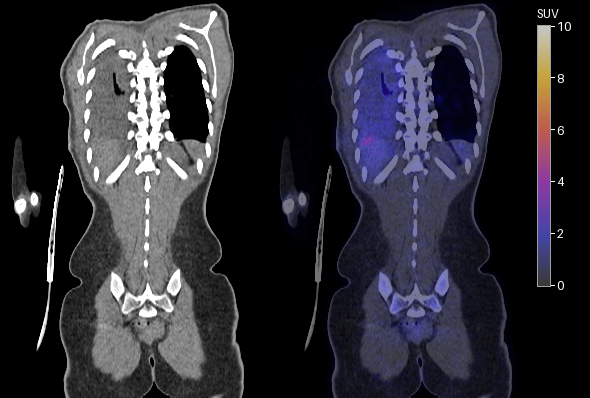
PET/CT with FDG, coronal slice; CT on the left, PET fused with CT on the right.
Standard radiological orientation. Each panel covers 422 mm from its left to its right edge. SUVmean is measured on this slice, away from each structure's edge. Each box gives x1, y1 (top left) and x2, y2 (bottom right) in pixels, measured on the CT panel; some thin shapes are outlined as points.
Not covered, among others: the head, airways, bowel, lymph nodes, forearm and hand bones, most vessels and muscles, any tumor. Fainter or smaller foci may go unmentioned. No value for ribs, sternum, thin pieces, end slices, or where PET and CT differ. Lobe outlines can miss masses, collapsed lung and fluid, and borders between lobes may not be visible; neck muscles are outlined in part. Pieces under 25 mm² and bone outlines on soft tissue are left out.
The plane lies in the back part of the trunk.
[{"structure": "liver", "location": "x1=93 y1=141 x2=116 y2=170", "uptake": "mean SUV 2.0"}, {"structure": "lower lobe of the left lung", "location": "x1=164 y1=47 x2=207 y2=142", "uptake": "mean SUV 0.5"}, {"structure": "lower lobe of the right lung", "location": "x1=112 y1=71 x2=123 y2=95"}, {"structure": "spleen", "location": "x1=185 y1=141 x2=200 y2=157"}, {"structure": "left paraspinal muscles", "location": "x1=150 y1=160 x2=184 y2=294 and x1=147 y1=32 x2=163 y2=61", "uptake": "mean SUV 0.5"}, {"structure": "right paraspinal muscles", "location": "x1=109 y1=160 x2=144 y2=294 and x1=124 y1=36 x2=141 y2=59", "uptake": "mean SUV 0.5"}, {"structure": "left gluteus maximus", "location": "x1=161 y1=287 x2=200 y2=374", "uptake": "mean SUV 0.4"}, {"structure": "right gluteus maximus", "location": "x1=95 y1=283 x2=137 y2=374", "uptake": "mean SUV 0.5"}, {"structure": "left iliac bone", "location": "x1=167 y1=270 x2=179 y2=294", "uptake": "mean SUV 1.7"}, {"structure": "right iliac bone", "location": "x1=110 y1=272 x2=122 y2=297", "uptake": "mean SUV 1.5"}, {"structure": "sacrum", "location": "x1=121 y1=283 x2=172 y2=316", "uptake": "mean SUV 1.2"}, {"structure": "right humerus", "location": "x1=30 y1=193 x2=36 y2=206"}, {"structure": "left scapula", "location": "outline 212,11 215,11 215,16 209,24 207,37 211,45 215,69 214,97 212,93 214,71 207,39 198,31 185,29 179,25 181,23 191,28 202,28 209,22"}, {"structure": "right scapula", "location": "outline 91,34 93,36 92,42 84,54 84,65 82,68 84,80 83,83 79,83 77,71 82,65 85,47 91,37"}, {"structure": "vertebrae (parts of 13 levels)", "location": "x1=142 y1=41 x2=145 y2=46 and x1=143 y1=49 x2=148 y2=55 and x1=129 y1=51 x2=134 y2=59 and x1=158 y1=51 x2=162 y2=57 and x1=137 y1=58 x2=152 y2=67 and x1=132 y1=68 x2=160 y2=80 and x1=135 y1=81 x2=144 y2=93 and x1=149 y1=81 x2=159 y2=95 and x1=134 y1=94 x2=146 y2=112 and x1=151 y1=94 x2=162 y2=112 and x1=149 y1=111 x2=164 y2=130 and x1=132 y1=113 x2=147 y2=130 and x1=135 y1=130 x2=162 y2=151 and x1=135 y1=150 x2=139 y2=157 and x1=157 y1=152 x2=161 y2=159 and x1=139 y1=156 x2=153 y2=170 and x1=135 y1=169 x2=137 y2=172 and x1=156 y1=169 x2=158 y2=174 and x1=145 y1=176 x2=148 y2=190 and x1=145 y1=199 x2=148 y2=213 and x1=145 y1=220 x2=148 y2=234 and x1=144 y1=244 x2=147 y2=249", "uptake": "mean SUV 1.1"}, {"structure": "right ribs", "location": "outline 106,39 112,39 114,41 114,44 107,46 93,57 96,49 102,43 104,43 and x1=119 y1=49 x2=127 y2=57 and x1=127 y1=64 x2=133 y2=70 and x1=87 y1=69 x2=94 y2=82 and x1=130 y1=79 x2=135 y2=87 and x1=86 y1=90 x2=90 y2=102 and x1=130 y1=94 x2=134 y2=102 and x1=85 y1=109 x2=88 y2=123 and x1=128 y1=113 x2=133 y2=119 and x1=84 y1=130 x2=88 y2=142 and x1=127 y1=130 x2=133 y2=138 and x1=87 y1=148 x2=90 y2=160 and outline 126,156 128,156 128,160 123,170 116,176 115,179 112,181 107,181 108,176 112,174 and x1=95 y1=167 x2=97 y2=179"}, {"structure": "left ribs", "location": "x1=177 y1=34 x2=196 y2=48 and x1=163 y1=47 x2=172 y2=53 and x1=197 y1=58 x2=204 y2=72 and x1=160 y1=62 x2=165 y2=70 and x1=158 y1=77 x2=162 y2=83 and x1=202 y1=81 x2=207 y2=91 and x1=160 y1=92 x2=164 y2=100 and x1=206 y1=99 x2=210 y2=112 and x1=163 y1=111 x2=168 y2=117 and x1=208 y1=122 x2=212 y2=134 and x1=165 y1=131 x2=172 y2=140 and x1=205 y1=145 x2=209 y2=155 and x1=197 y1=160 x2=201 y2=170 and x1=167 y1=160 x2=184 y2=177"}]